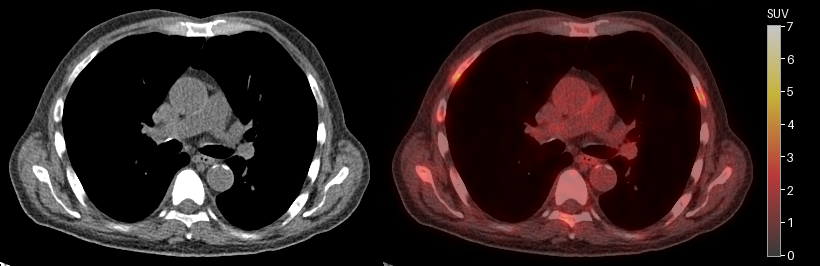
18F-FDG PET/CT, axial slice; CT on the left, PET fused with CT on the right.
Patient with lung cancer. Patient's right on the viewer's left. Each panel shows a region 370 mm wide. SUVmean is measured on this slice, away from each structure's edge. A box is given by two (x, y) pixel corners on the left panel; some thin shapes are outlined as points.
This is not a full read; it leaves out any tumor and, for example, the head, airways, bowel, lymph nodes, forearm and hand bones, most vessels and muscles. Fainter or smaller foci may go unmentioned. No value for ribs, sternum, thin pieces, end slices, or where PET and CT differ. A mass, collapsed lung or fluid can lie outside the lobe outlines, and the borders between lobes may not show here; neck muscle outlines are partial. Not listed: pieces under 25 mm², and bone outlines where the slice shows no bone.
Thoracic level.
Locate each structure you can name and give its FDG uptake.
Lower lobe of the left lung (217, 156)-(305, 228): mean SUV 0.4. Lower lobe of the right lung, (67, 139)-(188, 221), mean SUV 0.4. The upper lobe of the left lung is at (192, 33)-(316, 174), mean SUV 0.3. Upper lobe of the right lung (63, 33)-(203, 144): mean SUV 0.3. The aorta is at (169, 76)-(207, 112) and (206, 164)-(234, 192), mean SUV 1.7. The pulmonary artery is at (155, 93)-(230, 140) and (238, 142)-(254, 158), mean SUV 1.7. Left paraspinal muscles (194, 222)-(225, 241): mean SUV 1.0. Right paraspinal muscles, (151, 221)-(183, 238), mean SUV 1.0. Left scapula at (304, 168)-(347, 215). Right scapula: (33, 166)-(78, 216). The sternum is at (183, 22)-(214, 35). Vertebra (172, 170)-(203, 204) and (166, 210)-(208, 224): mean SUV 1.6. The right ribs are at (69, 52)-(96, 81) and (54, 101)-(62, 120) and (55, 133)-(63, 157) and (67, 170)-(85, 206). Left ribs at (309, 76)-(322, 106) and (317, 124)-(324, 144) and (308, 161)-(317, 181) and (283, 195)-(307, 224) and (208, 209)-(216, 220).